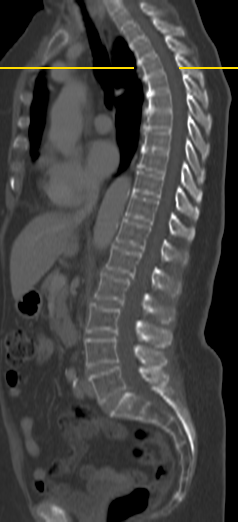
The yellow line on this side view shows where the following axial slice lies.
The line crosses the T4 vertebral body.
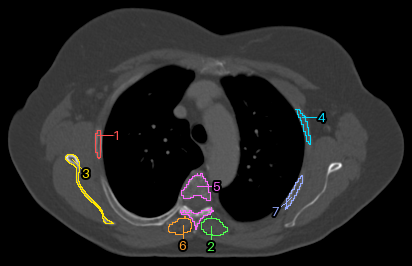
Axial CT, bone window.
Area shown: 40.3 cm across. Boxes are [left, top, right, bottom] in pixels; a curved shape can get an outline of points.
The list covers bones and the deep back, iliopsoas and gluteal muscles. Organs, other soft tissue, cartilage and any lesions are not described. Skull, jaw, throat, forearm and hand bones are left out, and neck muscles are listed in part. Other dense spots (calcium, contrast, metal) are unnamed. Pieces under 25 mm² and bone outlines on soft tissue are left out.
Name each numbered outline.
1: right 4th rib
2: left deep back muscles
3: right scapula
4: left 3rd rib
5: T4 vertebra
6: right deep back muscles
7: left 4th rib
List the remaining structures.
Part of T5: [181, 206, 190, 211] and [168, 218, 176, 223]
Right 3rd rib: [111, 68, 137, 101]
Right 5th rib: outline 101,178 117,203 140,218 155,218 167,213 179,197 181,203 177,211 160,225 134,225 112,208
Sternum: [203, 61, 224, 74]
Left scapula: outline 332,162 340,162 341,167 328,176 324,191 297,216 293,225 286,225 322,190 328,166